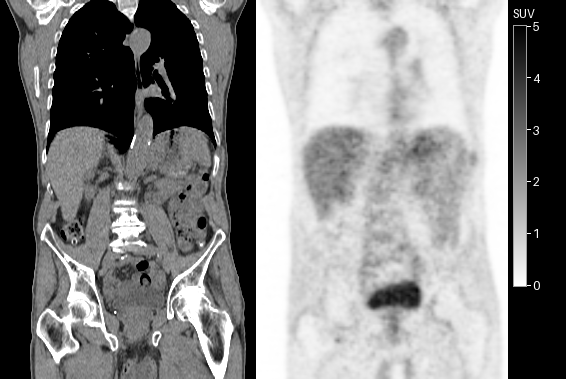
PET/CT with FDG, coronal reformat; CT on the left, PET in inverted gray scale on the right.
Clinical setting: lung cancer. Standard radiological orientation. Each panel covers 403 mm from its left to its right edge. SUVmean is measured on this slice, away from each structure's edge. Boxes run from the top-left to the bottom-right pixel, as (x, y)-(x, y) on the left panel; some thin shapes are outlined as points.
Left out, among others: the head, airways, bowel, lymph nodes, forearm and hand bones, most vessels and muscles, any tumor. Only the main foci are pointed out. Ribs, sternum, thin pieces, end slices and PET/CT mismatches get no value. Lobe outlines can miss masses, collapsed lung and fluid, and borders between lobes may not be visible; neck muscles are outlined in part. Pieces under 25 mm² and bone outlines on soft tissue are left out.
The plane lies in the middle of the trunk.
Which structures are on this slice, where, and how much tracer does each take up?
Outlined structures:
- Left adrenal: (147, 165)-(153, 170)
- Right adrenal: (102, 150)-(106, 157)
- Bladder: (113, 289)-(163, 312); SUV up to 4.7 here
- Right kidney: (85, 186)-(91, 198) and (85, 171)-(91, 177)
- Liver: (47, 128)-(103, 220); mean SUV 2.3
- Lower lobe of the left lung: (139, 45)-(214, 145); mean SUV 0.4
- Lower lobe of the right lung: (46, 47)-(136, 149); mean SUV 0.4
- Upper lobe of the left lung: (135, 0)-(199, 52); mean SUV 0.4
- Upper lobe of the right lung: (56, 0)-(132, 68); mean SUV 0.3
- Spleen: (179, 128)-(210, 166); mean SUV 1.6
- Stomach with its contents: (149, 131)-(191, 172); mean SUV 2.4
- Aorta: (125, 114)-(152, 177) and (130, 28)-(150, 55); mean SUV 1.8
- Right iliac artery: (112, 257)-(126, 265)
- Left iliac vein: (132, 244)-(154, 254) and (162, 259)-(169, 273); mean SUV 1.7
- Right iliac vein: (102, 250)-(115, 269); mean SUV 1.7
- Pulmonary artery: (155, 64)-(166, 76)
- Left gluteus medius: (219, 250)-(236, 301); mean SUV 0.8
- Right gluteus medius: (34, 244)-(55, 312); mean SUV 0.9
- Left gluteus minimus: (207, 253)-(221, 303); mean SUV 0.7
- Right gluteus minimus: (48, 253)-(70, 309); mean SUV 0.8
- Left iliopsoas muscle: outline (148, 203) (157, 206) (163, 212) (169, 223) (174, 247) (179, 255) (188, 255) (195, 251) (205, 250) (193, 264) (188, 265) (178, 273) (170, 271) (162, 253) (156, 247) (153, 238) (149, 234) (145, 217) (145, 208); mean SUV 0.7
- Right iliopsoas muscle: (57, 191)-(108, 265); mean SUV 0.8
- Left iliac bone and acetabulum: outline (218, 229) (222, 231) (224, 239) (211, 253) (201, 281) (202, 294) (186, 294) (181, 299) (173, 301) (171, 306) (173, 314) (171, 318) (167, 318) (167, 296) (170, 292) (172, 281) (193, 265) (208, 249); mean SUV 0.8
- Left ischiopubic ramus and ischium: (151, 330)-(160, 346); mean SUV 0.9
- Right iliac bone, acetabulum and ischium: outline (45, 223) (48, 223) (59, 248) (81, 265) (91, 268) (93, 284) (103, 317) (103, 325) (107, 334) (115, 336) (117, 340) (116, 350) (112, 350) (109, 340) (106, 339) (106, 334) (99, 325) (88, 325) (84, 322) (88, 314) (86, 306) (80, 301) (70, 301) (71, 280) (68, 268) (59, 258) (59, 255) (44, 239) (41, 239) (41, 231); mean SUV 0.7
- Left femur: (176, 291)-(232, 378); mean SUV 0.5
- Right femur: (37, 298)-(89, 363); mean SUV 0.5
- Left humerus: (201, 0)-(225, 8); mean SUV 0.3
- Right humerus: (27, 0)-(51, 10); mean SUV 0.4
- Left scapula: (199, 0)-(215, 14)
- Right scapula: (36, 0)-(73, 23) and (34, 66)-(38, 95); mean SUV 0.9
- Vertebrae (parts of five levels): (118, 0)-(136, 12) and (124, 11)-(134, 18) and (116, 201)-(134, 204) and (112, 208)-(142, 224) and (112, 227)-(143, 235) and (111, 238)-(126, 245) and (134, 240)-(145, 245); mean SUV 1.5
- Right ribs: (70, 4)-(82, 12) and (60, 19)-(67, 27) and (55, 32)-(61, 42) and (51, 47)-(56, 57) and (49, 64)-(54, 72) and (48, 79)-(53, 87) and (47, 96)-(51, 110) and (45, 120)-(49, 136) and (41, 150)-(45, 162) and (47, 184)-(51, 192)
- Left ribs: (177, 6)-(187, 12) and (191, 21)-(197, 27) and (196, 34)-(202, 44) and (200, 51)-(206, 59) and (203, 68)-(208, 76) and (205, 83)-(211, 95) and (208, 103)-(213, 119) and (214, 131)-(219, 143) and (212, 158)-(217, 173)